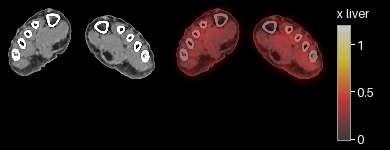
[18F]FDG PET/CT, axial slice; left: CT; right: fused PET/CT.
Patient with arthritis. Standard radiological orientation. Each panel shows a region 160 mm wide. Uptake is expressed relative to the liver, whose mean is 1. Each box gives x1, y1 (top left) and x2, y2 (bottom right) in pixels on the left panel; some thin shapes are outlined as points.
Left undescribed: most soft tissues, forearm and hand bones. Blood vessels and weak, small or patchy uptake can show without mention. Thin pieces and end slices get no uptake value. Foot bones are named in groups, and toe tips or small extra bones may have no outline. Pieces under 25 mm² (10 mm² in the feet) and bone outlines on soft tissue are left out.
Ankle or foot level.
On this slice:
- Left metatarsal bones: x1=127 y1=33 x2=149 y2=62 and x1=95 y1=21 x2=109 y2=32 and x1=116 y1=26 x2=124 y2=32
- Right metatarsal bones: outline 32,21 38,21 38,26 32,29 31,37 27,38 26,45 20,50 20,59 15,60 12,57 12,50 18,46 18,40 25,30 32,26 and x1=45 y1=14 x2=60 y2=26